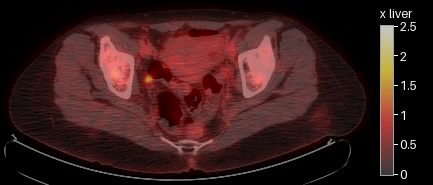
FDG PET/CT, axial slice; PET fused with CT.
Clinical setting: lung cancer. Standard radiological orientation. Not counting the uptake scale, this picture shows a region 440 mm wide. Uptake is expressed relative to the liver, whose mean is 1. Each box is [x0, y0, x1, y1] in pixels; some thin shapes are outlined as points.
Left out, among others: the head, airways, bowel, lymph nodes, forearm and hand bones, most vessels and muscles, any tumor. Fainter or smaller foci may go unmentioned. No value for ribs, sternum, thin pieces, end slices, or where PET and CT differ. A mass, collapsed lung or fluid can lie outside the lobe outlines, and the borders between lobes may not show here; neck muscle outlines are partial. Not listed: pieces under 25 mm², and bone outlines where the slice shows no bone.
Pelvis.
Anatomy and uptake:
- Left external iliac or femoral artery: [231, 36, 238, 44]
- Right external iliac artery: [139, 40, 143, 46]
- Left external iliac or femoral vein: [226, 43, 234, 58]
- Right external iliac vein: [139, 45, 150, 58]
- Left gluteus maximus: outline 311,86 314,88 314,97 301,113 271,123 232,145 224,146 219,143 225,130 244,114; about 0.3 x liver
- Right gluteus maximus: outline 59,88 80,101 95,103 133,116 163,144 162,148 153,149 104,129 68,119 58,105; about 0.3 x liver
- Left gluteus medius: [278, 40, 313, 95]; about 0.3 x liver
- Right gluteus medius: [56, 44, 91, 98]; about 0.3 x liver
- Left gluteus minimus: [266, 37, 290, 91]; about 0.3 x liver
- Right gluteus minimus: [80, 40, 108, 91]; about 0.3 x liver
- Left iliopsoas muscle: [237, 22, 276, 50]; about 0.3 x liver
- Right iliopsoas muscle: [96, 26, 136, 55]; about 0.4 x liver
- Left iliac bone and acetabulum: [239, 36, 274, 97]; about 0.6 x liver
- Right iliac bone and acetabulum: [99, 37, 133, 98]; about 0.8 x liver
- Coccyx or lowest sacrum: outline 161,138 172,143 184,140 198,143 211,141 195,150 191,147 184,147 180,151